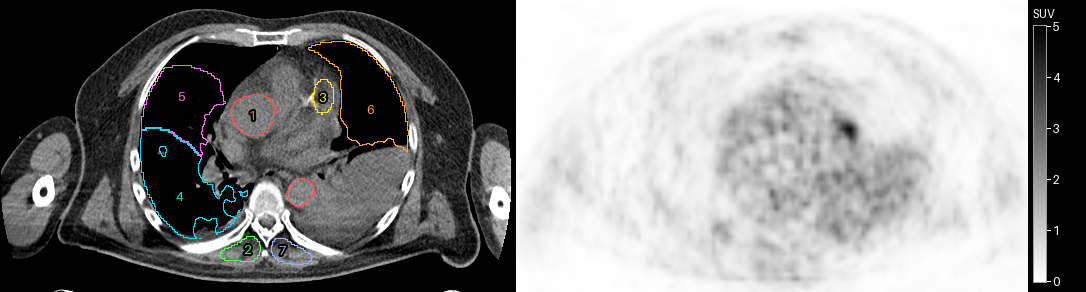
[18F]FDG PET/CT, transverse slice; CT on the left, PET in inverted gray scale on the right.
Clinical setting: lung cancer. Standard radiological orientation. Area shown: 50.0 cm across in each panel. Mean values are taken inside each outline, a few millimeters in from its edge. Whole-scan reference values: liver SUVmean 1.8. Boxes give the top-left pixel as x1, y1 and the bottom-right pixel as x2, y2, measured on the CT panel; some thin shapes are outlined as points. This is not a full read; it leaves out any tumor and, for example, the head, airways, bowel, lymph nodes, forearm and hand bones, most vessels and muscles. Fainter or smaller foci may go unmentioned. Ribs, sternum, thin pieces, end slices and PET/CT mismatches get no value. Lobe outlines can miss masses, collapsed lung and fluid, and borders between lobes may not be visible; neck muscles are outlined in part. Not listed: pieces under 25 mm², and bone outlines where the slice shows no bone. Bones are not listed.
Chest.
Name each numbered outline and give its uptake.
1: aorta, SUVmean 1.6, similar to the liver
2: right deep back muscles, SUVmean 1.0
3: myocardium
4: right lower lobe, SUVmean 0.4, well below the liver
5: right middle lobe, SUVmean 0.4, well below the liver
6: left upper lobe, SUVmean 0.3, well below the liver
7: left deep back muscles, SUVmean 0.9
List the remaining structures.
Right upper lobe: x1=166 y1=44 x2=276 y2=101; SUVmean 0.3, well below the liver
Left atrium: x1=266 y1=144 x2=294 y2=157
Right atrium: x1=223 y1=96 x2=233 y2=118
Junction of the right ventricular outflow tract and the main pulmonary artery: x1=264 y1=62 x2=303 y2=103; SUVmean 0.9, below the liver
A focus of increased uptake lies in the chest, left of the midline, next to the left upper lobe, at x1=322 y1=121 x2=340 y2=142; peak SUV 4.7 in this picture.